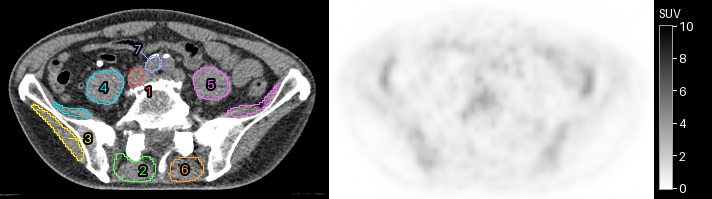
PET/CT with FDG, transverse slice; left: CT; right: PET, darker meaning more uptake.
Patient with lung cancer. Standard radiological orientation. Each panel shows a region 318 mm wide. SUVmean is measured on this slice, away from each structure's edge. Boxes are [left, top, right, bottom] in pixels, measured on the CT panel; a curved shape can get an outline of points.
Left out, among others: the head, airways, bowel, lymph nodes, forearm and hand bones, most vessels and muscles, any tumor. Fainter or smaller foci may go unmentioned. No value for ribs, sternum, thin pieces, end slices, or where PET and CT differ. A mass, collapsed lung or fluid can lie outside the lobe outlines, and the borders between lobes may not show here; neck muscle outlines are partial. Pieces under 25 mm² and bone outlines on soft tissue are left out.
Pelvis.
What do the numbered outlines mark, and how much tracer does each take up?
1: right common iliac vein
2: right deep back muscles, SUVmean 0.8
3: right gluteus medius, SUVmean 0.6
4: right psoas and iliacus, SUVmean 0.7
5: left psoas and iliacus, SUVmean 0.8
6: left deep back muscles, SUVmean 0.7
7: right common iliac artery
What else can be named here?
Left common iliac artery: [162, 54, 173, 72] and [176, 70, 184, 78]
Left gluteus medius: outline 291,99 296,100 295,109 271,127 246,158 236,160 234,154 248,131; SUVmean 0.6
Left ilium: outline 291,68 296,68 307,80 309,93 306,98 294,93 272,112 257,119 233,147 229,169 213,180 207,180 211,144 224,129 225,117 243,119 263,111; SUVmean 1.6
Right ilium: outline 28,73 33,74 50,104 60,113 70,119 98,122 96,130 107,159 107,181 100,180 88,169 84,148 66,124 29,96 20,98 19,85; SUVmean 1.7
Sacrum: [176, 117, 224, 147] and [97, 122, 115, 144] and [128, 136, 143, 147] and [159, 151, 169, 172]; SUVmean 1.2
Vertebra: [117, 79, 187, 127] and [134, 147, 141, 155]; SUVmean 1.9